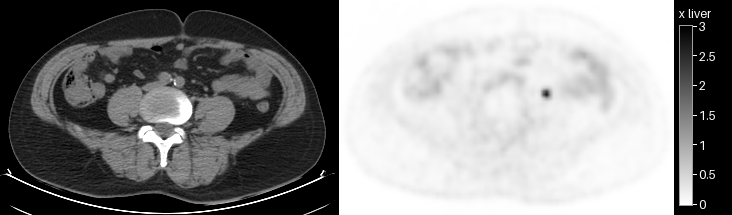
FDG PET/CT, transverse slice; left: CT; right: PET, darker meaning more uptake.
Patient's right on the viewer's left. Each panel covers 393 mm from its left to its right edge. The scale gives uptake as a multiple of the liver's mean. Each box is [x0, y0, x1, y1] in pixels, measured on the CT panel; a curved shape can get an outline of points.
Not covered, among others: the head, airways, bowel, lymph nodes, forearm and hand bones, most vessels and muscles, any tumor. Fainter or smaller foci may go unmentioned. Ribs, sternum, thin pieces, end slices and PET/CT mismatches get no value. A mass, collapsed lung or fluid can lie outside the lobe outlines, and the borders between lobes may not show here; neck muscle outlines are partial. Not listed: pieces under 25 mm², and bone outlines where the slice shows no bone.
Abdominal level.
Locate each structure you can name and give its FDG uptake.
[{"structure": "left common iliac artery", "location": "[174, 77, 184, 86]"}, {"structure": "right common iliac artery", "location": "[159, 73, 172, 83]"}, {"structure": "right common iliac vein", "location": "[148, 84, 154, 88]"}, {"structure": "left deep back muscles", "location": "[170, 141, 227, 185]", "uptake": "mean uptake 0.2 times the liver's"}, {"structure": "right deep back muscles", "location": "[104, 139, 157, 178]", "uptake": "mean uptake 0.3 times the liver's"}, {"structure": "left psoas", "location": "[197, 97, 232, 130]", "uptake": "mean uptake 0.2 times the liver's"}, {"structure": "right psoas", "location": "[109, 87, 141, 125]", "uptake": "mean uptake 0.3 times the liver's"}, {"structure": "vertebrae (parts of two levels)", "location": "[165, 97, 191, 124] and [138, 126, 150, 137] and [175, 128, 184, 135] and outline 147,132 153,132 163,141 175,134 179,136 181,141 172,143 167,150 164,165 161,165 161,152 158,146 152,141 143,140"}]
Further areas of uptake in the abdomen or pelvis: [205, 91, 209, 95]; peak uptake 2.7 times the liver's mean.